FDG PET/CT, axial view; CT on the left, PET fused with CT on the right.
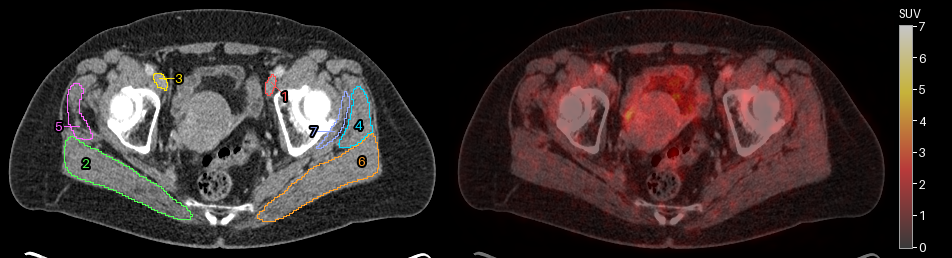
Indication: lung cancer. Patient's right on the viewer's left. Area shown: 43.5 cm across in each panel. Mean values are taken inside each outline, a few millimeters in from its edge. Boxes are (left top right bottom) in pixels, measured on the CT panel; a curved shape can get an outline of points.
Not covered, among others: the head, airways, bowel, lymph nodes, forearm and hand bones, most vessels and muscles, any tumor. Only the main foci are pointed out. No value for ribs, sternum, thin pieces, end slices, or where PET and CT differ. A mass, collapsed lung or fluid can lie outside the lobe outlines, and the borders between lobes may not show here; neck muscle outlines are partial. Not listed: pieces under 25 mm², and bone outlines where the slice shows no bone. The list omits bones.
The slice passes through the pelvis.
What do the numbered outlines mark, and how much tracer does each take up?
1: left external iliac or femoral vein
2: right gluteus maximus, SUVmean about 0.7
3: right external iliac or femoral vein
4: left gluteus medius, SUVmean about 1.1
5: right gluteus medius, SUVmean about 0.8
6: left gluteus maximus, SUVmean about 0.8
7: left gluteus minimus
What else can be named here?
Left external iliac or femoral artery: (274 65 284 76)
Right external iliac or femoral artery: (145 65 153 75)
Right gluteus minimus: outline 90,97 98,106 99,113 110,130 115,134 116,141 105,136 97,127 93,113 88,107
Left iliopsoas: (282 57 317 87); SUVmean about 1.2
Right iliopsoas: (116 57 153 87); SUVmean about 1.1